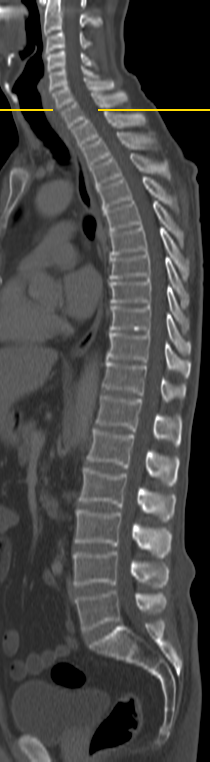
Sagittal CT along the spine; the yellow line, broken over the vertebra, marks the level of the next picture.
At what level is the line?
The line crosses the C7 vertebral body.
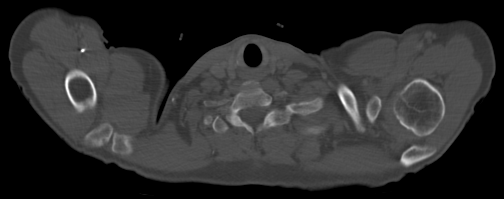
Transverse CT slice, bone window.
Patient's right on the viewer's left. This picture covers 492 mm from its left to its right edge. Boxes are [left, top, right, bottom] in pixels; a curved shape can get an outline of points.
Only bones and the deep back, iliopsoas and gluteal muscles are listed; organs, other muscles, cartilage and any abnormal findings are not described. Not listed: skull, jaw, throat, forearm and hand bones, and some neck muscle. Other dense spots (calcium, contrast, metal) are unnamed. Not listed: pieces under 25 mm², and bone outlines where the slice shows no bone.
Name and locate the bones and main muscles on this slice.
C7 vertebra at outline 256,89 268,93 271,103 247,106 235,113 251,126 250,132 245,126 233,125 226,117 229,110 222,109 231,106 238,93 and [204, 101, 223, 105]. The part of T1 is at [264, 109, 291, 126] and [213, 117, 228, 132]. The left 1st rib is at [285, 98, 321, 114]. The left 2nd rib is at [308, 127, 320, 132]. Right 1st rib: [204, 117, 211, 123]. The left clavicle is at outline 340,84 352,93 365,131 358,129 348,114 337,91. Right clavicle: [112, 133, 133, 153]. Left humerus: [392, 78, 444, 136]. Right humerus at [65, 68, 96, 113]. The left scapula is at [400, 145, 434, 166] and [365, 96, 380, 129]. The right scapula is at [85, 123, 113, 146]. The left deep back muscles are at [262, 129, 292, 159]. Right deep back muscles at [218, 130, 249, 156].